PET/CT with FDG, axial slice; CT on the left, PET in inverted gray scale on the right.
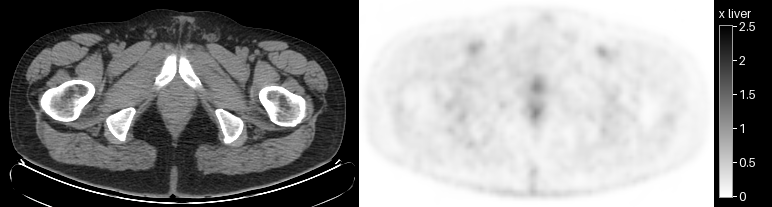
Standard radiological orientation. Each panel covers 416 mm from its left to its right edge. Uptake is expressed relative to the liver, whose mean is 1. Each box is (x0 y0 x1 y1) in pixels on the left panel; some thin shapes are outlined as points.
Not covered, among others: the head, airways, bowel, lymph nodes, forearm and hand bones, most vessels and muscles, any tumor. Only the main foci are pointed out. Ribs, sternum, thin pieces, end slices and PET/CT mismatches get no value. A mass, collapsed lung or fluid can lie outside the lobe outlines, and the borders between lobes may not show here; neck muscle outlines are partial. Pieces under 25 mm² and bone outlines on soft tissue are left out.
The slice passes through the pelvis.
Right femoral artery: (110 44 115 49). The left gluteus maximus is at (198 128 311 173), mean uptake 0.2 times the liver's. Right gluteus maximus, (39 125 154 169), mean uptake 0.2 times the liver's. The left iliopsoas is at (256 62 277 83), mean uptake 0.2 times the liver's. Right iliopsoas, (78 54 102 79), mean uptake 0.3 times the liver's. Left ischium (216 109 242 143): mean uptake 0.2 times the liver's. Left pubic bone (179 56 201 90): mean uptake 0.3 times the liver's. The right ischium is at (106 107 134 140), mean uptake 0.2 times the liver's. Right pubic bone, (155 55 175 88), mean uptake 0.4 times the liver's. Left femur, (259 86 306 126), mean uptake 0.1 times the liver's. The right femur is at (41 80 94 121), mean uptake 0.2 times the liver's.